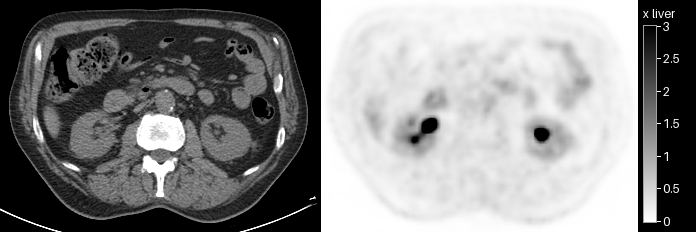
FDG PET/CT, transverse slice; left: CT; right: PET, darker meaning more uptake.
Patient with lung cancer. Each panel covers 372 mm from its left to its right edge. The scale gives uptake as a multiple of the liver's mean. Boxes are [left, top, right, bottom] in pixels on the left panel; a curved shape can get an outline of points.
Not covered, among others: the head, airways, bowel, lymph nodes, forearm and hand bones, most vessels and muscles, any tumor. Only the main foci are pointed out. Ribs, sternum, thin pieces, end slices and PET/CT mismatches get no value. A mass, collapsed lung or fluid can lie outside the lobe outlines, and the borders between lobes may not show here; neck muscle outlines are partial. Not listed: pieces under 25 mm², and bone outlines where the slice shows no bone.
The slice passes through the abdomen.
On this slice:
- Left kidney: [201, 115, 250, 160]; mean uptake 0.9 times the liver's
- Right kidney: [70, 111, 115, 158]; mean uptake 1.1 times the liver's
- Liver: [43, 105, 60, 137]; mean uptake on this slice 0.9 times the whole liver's mean
- Aorta: [155, 90, 174, 110]; mean uptake 0.7 times the liver's
- Inferior vena cava: [134, 102, 143, 110]
- Left deep back muscles: [166, 169, 233, 206]; mean uptake 0.3 times the liver's
- Right deep back muscles: [91, 168, 154, 203]; mean uptake 0.3 times the liver's
- Left psoas: [186, 123, 200, 157]; mean uptake 0.2 times the liver's
- Right psoas: [121, 126, 135, 156]; mean uptake 0.4 times the liver's
- Vertebrae (parts of two levels): [137, 115, 183, 150] and [143, 156, 149, 168] and [148, 161, 173, 196]; mean uptake 0.3 times the liver's
- Right ribs: [33, 117, 42, 141] and [63, 162, 78, 170]
- Left ribs: [277, 128, 284, 147] and [244, 167, 257, 174]
On PET there is increased uptake at [213, 127, 228, 141], in or next to the left kidney (peak above 3 times the liver's mean, the top of the scale). Increased uptake in or close to the right kidney lies at [88, 118, 116, 143]; peak above 3 times the liver's mean, the top of the scale.